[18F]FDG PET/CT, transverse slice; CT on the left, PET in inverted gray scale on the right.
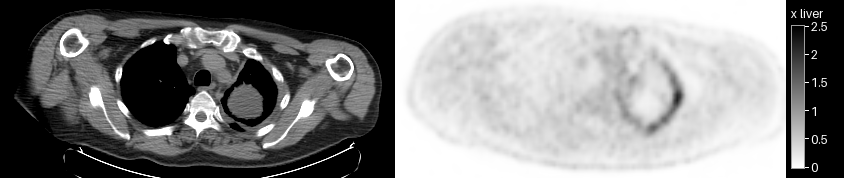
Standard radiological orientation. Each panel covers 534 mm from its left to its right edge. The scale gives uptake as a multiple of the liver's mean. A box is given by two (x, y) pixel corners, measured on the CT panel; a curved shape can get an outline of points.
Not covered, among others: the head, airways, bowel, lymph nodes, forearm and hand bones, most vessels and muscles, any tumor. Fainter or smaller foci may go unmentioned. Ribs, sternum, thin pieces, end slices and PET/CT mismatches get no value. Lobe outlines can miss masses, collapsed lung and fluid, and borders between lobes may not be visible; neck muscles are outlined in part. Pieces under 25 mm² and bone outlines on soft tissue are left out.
Chest.
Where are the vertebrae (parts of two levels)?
At (192, 92)-(214, 107) and (185, 105)-(220, 134).
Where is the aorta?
At (203, 55)-(218, 68).
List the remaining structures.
Right humerus: (60, 29)-(87, 56); mean uptake 0.4 times the liver's
Left humerus: (327, 54)-(353, 80); mean uptake 0.3 times the liver's
Left deep back muscles: (201, 129)-(225, 146); mean uptake 0.4 times the liver's
Right scapula: outline (93, 87) (97, 88) (100, 94) (108, 118) (118, 129) (128, 135) (127, 138) (118, 134) (105, 116) (92, 105) (90, 92)
Left scapula: outline (311, 100) (313, 100) (313, 105) (310, 113) (292, 126) (267, 153) (264, 145) (280, 137) (295, 120) (303, 103)
Right upper lobe: (121, 42)-(194, 127); mean uptake 0.3 times the liver's
Right ribs: (164, 39)-(168, 43) and (141, 39)-(154, 47) and (116, 67)-(121, 82) and (117, 101)-(128, 116) and (143, 127)-(173, 135)
Right deep back muscles: (171, 127)-(194, 145); mean uptake 0.5 times the liver's
Right clavicle: (189, 40)-(194, 46)
Sternum: (189, 28)-(229, 45)
Left lower lobe: (231, 123)-(243, 130)
Left ribs: (244, 48)-(261, 60) and (273, 68)-(282, 80) and (280, 95)-(289, 108) and (215, 108)-(220, 119) and (256, 124)-(273, 135)
Left clavicle: (223, 31)-(239, 51)
Left upper lobe: outline (250, 60) (257, 62) (266, 70) (276, 89) (272, 111) (261, 122) (252, 126) (229, 116) (224, 111) (221, 101) (224, 92) (236, 82) (245, 64); mean uptake 0.4 times the liver's
Focal uptake in the chest, left of the midline, next to the left upper lobe and a left rib, at (275, 88)-(286, 112): peak uptake 2.2 times the liver's mean. There is a focus of increased uptake in the chest, left of the midline, next to the left upper lobe (peak uptake 1.5 times the liver's mean), at (267, 117)-(271, 121).